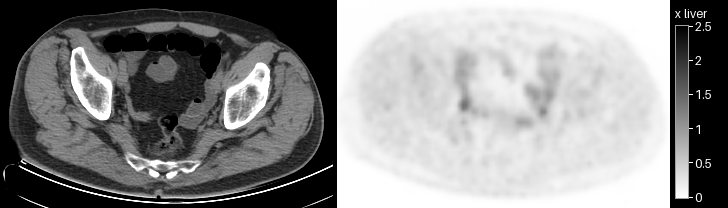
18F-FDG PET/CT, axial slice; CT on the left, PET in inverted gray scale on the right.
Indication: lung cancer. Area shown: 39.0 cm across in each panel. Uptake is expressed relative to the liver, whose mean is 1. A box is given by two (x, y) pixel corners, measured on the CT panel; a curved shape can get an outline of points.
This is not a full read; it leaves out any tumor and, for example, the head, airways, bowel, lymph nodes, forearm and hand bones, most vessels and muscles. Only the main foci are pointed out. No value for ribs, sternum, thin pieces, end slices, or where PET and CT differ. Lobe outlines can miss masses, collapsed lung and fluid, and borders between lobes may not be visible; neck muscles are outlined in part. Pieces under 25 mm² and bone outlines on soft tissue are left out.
Pelvis.
Outlined structures:
- Left external iliac artery: (217, 70)-(223, 78)
- Right external iliac artery: (119, 59)-(126, 70)
- Left external iliac vein: (211, 77)-(220, 92)
- Right external iliac vein: (118, 71)-(127, 86)
- Left gluteus maximus: (196, 134)-(297, 181); mean uptake 0.3 times the liver's
- Right gluteus maximus: (38, 119)-(130, 180); mean uptake 0.3 times the liver's
- Left gluteus medius: (248, 70)-(309, 134); mean uptake 0.3 times the liver's
- Right gluteus medius: (27, 53)-(71, 121); mean uptake 0.4 times the liver's
- Left gluteus minimus: outline (277, 65) (281, 65) (284, 70) (280, 95) (263, 117) (250, 124) (270, 96) (274, 68); mean uptake 0.3 times the liver's
- Right gluteus minimus: outline (59, 48) (66, 52) (68, 79) (83, 109) (70, 101) (60, 84) (55, 55); mean uptake 0.4 times the liver's
- Left iliopsoas: (223, 46)-(270, 87); mean uptake 0.3 times the liver's
- Right iliopsoas: outline (78, 35) (85, 37) (114, 63) (117, 72) (113, 80) (101, 76) (84, 51) (73, 44) (71, 39); mean uptake 0.4 times the liver's
- Left ilium: (224, 63)-(269, 128); mean uptake 0.4 times the liver's
- Right ilium: (70, 48)-(111, 119); mean uptake 0.5 times the liver's
- Sacrum: (126, 154)-(199, 177); mean uptake 0.2 times the liver's